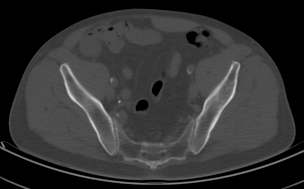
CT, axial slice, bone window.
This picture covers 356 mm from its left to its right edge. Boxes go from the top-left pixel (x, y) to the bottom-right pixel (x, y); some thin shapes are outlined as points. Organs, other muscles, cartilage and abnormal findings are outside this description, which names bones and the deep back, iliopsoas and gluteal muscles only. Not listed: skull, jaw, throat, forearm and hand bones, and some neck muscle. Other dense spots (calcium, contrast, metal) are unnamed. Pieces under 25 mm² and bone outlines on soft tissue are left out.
The slice passes through the pelvis.
[{"structure": "left ilium", "location": "outline (232, 62) (240, 64) (234, 94) (223, 108) (204, 146) (194, 153) (191, 150) (194, 121) (206, 98) (223, 79)"}, {"structure": "right ilium", "location": "outline (64, 63) (111, 118) (116, 143) (111, 154) (100, 143) (86, 113) (68, 95) (59, 70)"}, {"structure": "sacrum", "location": "(114, 120) to (193, 168)"}, {"structure": "left gluteus maximus", "location": "(200, 130) to (270, 159)"}, {"structure": "right gluteus maximus", "location": "outline (42, 132) (66, 135) (102, 151) (109, 158) (96, 159) (63, 148) (47, 140)"}, {"structure": "left gluteus medius", "location": "(215, 64) to (274, 137)"}, {"structure": "right gluteus medius", "location": "(28, 69) to (93, 139)"}, {"structure": "left gluteus minimus", "location": "outline (248, 63) (255, 64) (250, 89) (237, 107) (225, 113) (224, 109) (236, 94) (242, 71)"}, {"structure": "right gluteus minimus", "location": "outline (48, 64) (55, 68) (63, 89) (81, 109) (84, 115) (82, 118) (65, 106) (55, 94) (46, 70)"}, {"structure": "left iliopsoas", "location": "(194, 45) to (242, 92)"}, {"structure": "right iliopsoas", "location": "(56, 51) to (107, 97)"}]